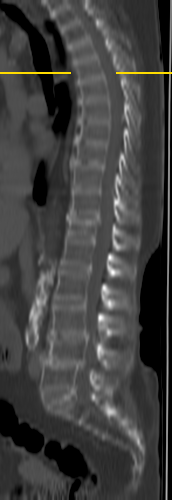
Sagittal CT along the spine; the yellow line, broken over the vertebra, marks the level of the next picture.
Level: T5.
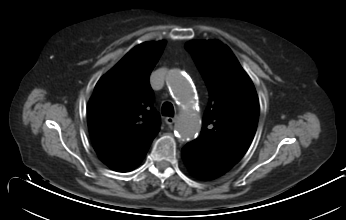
Axial CT, soft-tissue window.
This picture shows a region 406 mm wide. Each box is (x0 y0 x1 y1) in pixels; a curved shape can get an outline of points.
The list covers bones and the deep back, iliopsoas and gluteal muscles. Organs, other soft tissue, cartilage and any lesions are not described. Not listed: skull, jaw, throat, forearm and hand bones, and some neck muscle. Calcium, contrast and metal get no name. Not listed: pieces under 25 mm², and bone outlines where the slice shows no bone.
[{"structure": "T5", "location": "(151 136 175 162) and (149 169 173 181)"}, {"structure": "part of T6", "location": "(134 174 144 180) and (150 166 156 170)"}, {"structure": "left rib 3", "location": "(245 68 258 83)"}, {"structure": "left rib 4", "location": "(259 95 265 111)"}, {"structure": "left rib 5", "location": "(241 132 260 167)"}, {"structure": "left rib 6", "location": "(175 165 190 182)"}, {"structure": "right rib 4", "location": "(79 101 85 119)"}, {"structure": "right rib 5", "location": "(81 131 88 152)"}, {"structure": "right rib 6", "location": "outline 149,157 149,165 134,178 126,180 105,174 106,171 119,173 135,171"}, {"structure": "sternum", "location": "(170 28 193 39)"}, {"structure": "left scapula", "location": "outline 285,138 293,138 294,140 290,143 283,143 269,161 254,169 245,178 245,182 241,184 239,181 254,167 268,160 275,153 280,142"}, {"structure": "right scapula", "location": "outline 48,120 54,121 59,126 64,144 81,159 87,170 92,174 87,175 85,173 85,168 80,160 63,145 59,132 55,128 47,125 46,122"}, {"structure": "left paraspinal muscles", "location": "(166 177 188 193)"}, {"structure": "right paraspinal muscles", "location": "(134 175 158 190)"}]